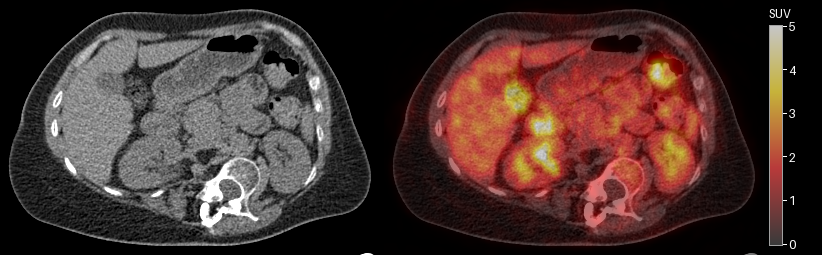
18F-FDG PET/CT, transverse slice; left: CT; right: fused PET/CT.
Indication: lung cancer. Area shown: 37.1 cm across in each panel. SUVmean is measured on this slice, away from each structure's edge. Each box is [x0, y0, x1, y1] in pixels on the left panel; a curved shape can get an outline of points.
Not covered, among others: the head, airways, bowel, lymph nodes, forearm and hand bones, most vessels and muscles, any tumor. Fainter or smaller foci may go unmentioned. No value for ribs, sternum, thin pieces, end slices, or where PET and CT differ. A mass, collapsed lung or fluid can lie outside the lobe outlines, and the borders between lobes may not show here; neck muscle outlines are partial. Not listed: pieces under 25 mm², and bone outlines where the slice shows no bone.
The slice passes through the abdomen.
The gallbladder is at [96, 72, 123, 93], SUVmean about 1.8, similar to the liver. Left kidney [264, 131, 309, 193]: SUVmean about 2.4, similar to the liver. Right kidney [119, 137, 180, 188]: SUVmean about 2.6, above the liver. Liver outline 179,40 203,42 194,50 160,65 141,67 136,56 125,71 102,71 95,78 102,91 123,95 132,108 131,131 112,158 108,180 98,184 76,165 64,139 61,115 70,83 82,66 106,44 134,41 138,48: SUVmean about 2.1. The pancreas is at [181, 98, 220, 133], SUVmean about 1.8, similar to the liver. Spleen: [303, 109, 312, 139]. Stomach [153, 32, 262, 100]: SUVmean about 1.1, below the liver. Aorta [230, 134, 249, 150]: SUVmean about 1.8, similar to the liver. The inferior vena cava is at [190, 132, 218, 148], SUVmean about 1.3, below the liver. Left deep back muscles, [219, 209, 275, 234], SUVmean about 0.8. The right deep back muscles are at [152, 192, 195, 219], SUVmean about 0.5. The vertebrae (parts of two levels) are at outline 233,158 246,158 257,166 260,180 246,198 249,213 257,219 238,214 235,205 229,202 242,193 238,183 229,177 218,181 221,197 217,191 203,199 198,196 204,183 217,177 224,164 and [204, 192, 220, 200] and [215, 205, 235, 220], SUVmean about 1.9. The right ribs are at [53, 91, 61, 105] and [52, 120, 57, 134] and [65, 158, 75, 171] and [104, 188, 120, 194] and [152, 191, 161, 196]. The left ribs are at [315, 101, 322, 110] and [316, 126, 322, 139] and [306, 168, 315, 184].
Increased uptake in or close to the right kidney lies at [150, 119, 167, 132] and [151, 144, 169, 169]; highest among them: peak over SUV 5, where the scale ends.
There is also increased uptake at [268, 65, 276, 79] (peak over SUV 5, where the scale ends), outside the named organs. Uptake is also increased at [123, 88, 134, 97] and [130, 102, 137, 108] (brightest of these: peak SUV 4.6 in this picture).